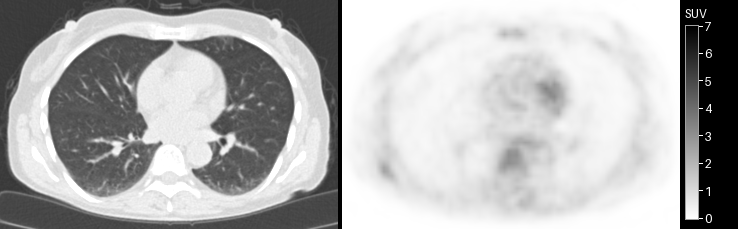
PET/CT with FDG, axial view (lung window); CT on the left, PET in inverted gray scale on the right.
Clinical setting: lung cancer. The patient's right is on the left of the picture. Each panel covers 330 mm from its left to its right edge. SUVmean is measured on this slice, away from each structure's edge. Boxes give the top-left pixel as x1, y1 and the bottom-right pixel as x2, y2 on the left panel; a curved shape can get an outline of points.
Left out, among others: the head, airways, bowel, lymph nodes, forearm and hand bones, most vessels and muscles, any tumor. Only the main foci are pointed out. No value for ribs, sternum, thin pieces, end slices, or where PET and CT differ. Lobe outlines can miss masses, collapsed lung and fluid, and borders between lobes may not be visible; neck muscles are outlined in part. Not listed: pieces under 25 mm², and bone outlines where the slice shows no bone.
The slice passes through the chest.
On this slice:
Lower lobe of the left lung: x1=193 y1=127 x2=287 y2=195; mean SUV 0.5
Lower lobe of the right lung: x1=50 y1=112 x2=161 y2=197; mean SUV 0.5
Middle lobe of the right lung: x1=48 y1=35 x2=170 y2=123; mean SUV 0.3
Upper lobe of the left lung: x1=179 y1=36 x2=293 y2=134; mean SUV 0.3
Upper lobe of the right lung: x1=163 y1=41 x2=172 y2=45
Left atrium: x1=151 y1=107 x2=207 y2=138; mean SUV 1.0
Right atrium: x1=136 y1=64 x2=161 y2=109; mean SUV 1.0
Right ventricle: x1=176 y1=53 x2=213 y2=86; mean SUV 1.2
Aorta: x1=160 y1=81 x2=192 y2=106 and x1=187 y1=141 x2=210 y2=166; mean SUV 1.3
Left paraspinal muscles: x1=174 y1=193 x2=210 y2=211; mean SUV 1.4
Right paraspinal muscles: x1=131 y1=192 x2=164 y2=209; mean SUV 1.1
Left scapula: x1=277 y1=152 x2=305 y2=181
Right scapula: x1=31 y1=147 x2=57 y2=180
Sternum: x1=155 y1=27 x2=185 y2=38
Vertebra: x1=154 y1=146 x2=184 y2=175 and x1=139 y1=183 x2=199 y2=197; mean SUV 2.7
Right ribs: x1=63 y1=42 x2=90 y2=68 and x1=40 y1=89 x2=49 y2=106 and x1=40 y1=115 x2=45 y2=132 and x1=46 y1=138 x2=55 y2=161 and x1=65 y1=175 x2=101 y2=202
Left ribs: x1=245 y1=38 x2=270 y2=54 and x1=285 y1=69 x2=296 y2=86 and x1=296 y1=102 x2=299 y2=121 and x1=287 y1=127 x2=293 y2=151 and x1=259 y1=158 x2=281 y2=191